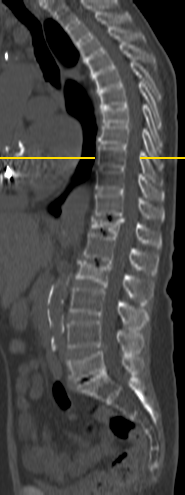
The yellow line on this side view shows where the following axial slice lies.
The line runs through the body of T9.
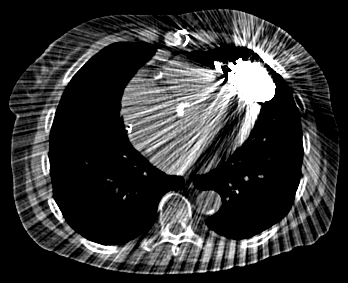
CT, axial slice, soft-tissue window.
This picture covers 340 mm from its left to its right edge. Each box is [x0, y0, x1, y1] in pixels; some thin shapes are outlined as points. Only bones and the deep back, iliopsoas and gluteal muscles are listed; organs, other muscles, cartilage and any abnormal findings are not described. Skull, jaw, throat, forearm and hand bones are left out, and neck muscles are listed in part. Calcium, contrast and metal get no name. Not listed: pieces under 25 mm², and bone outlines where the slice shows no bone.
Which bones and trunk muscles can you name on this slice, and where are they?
The part of T8 is at [173, 246, 178, 254]. T9 vertebra at [144, 193, 203, 251]. Left deep back muscles: [181, 246, 220, 260]. The right deep back muscles are at [139, 246, 170, 261]. The right ribs are at [64, 56, 87, 84] and [45, 109, 53, 131] and [42, 156, 49, 174] and [48, 199, 63, 221] and [82, 239, 124, 252]. Left ribs at [264, 55, 287, 77] and [296, 96, 304, 109] and [302, 135, 309, 154] and [296, 178, 306, 200] and [242, 229, 275, 246].